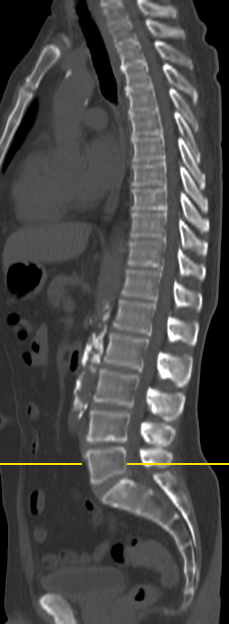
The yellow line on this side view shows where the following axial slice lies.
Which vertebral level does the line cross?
The slice is at L5.
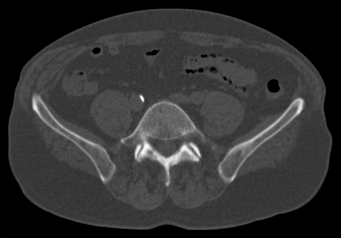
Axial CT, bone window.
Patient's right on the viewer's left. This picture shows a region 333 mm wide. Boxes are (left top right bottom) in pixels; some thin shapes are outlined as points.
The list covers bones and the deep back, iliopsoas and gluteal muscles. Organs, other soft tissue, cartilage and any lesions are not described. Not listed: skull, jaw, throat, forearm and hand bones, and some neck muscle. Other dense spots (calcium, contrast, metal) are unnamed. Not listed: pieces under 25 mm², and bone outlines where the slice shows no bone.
L5 vertebra: outline 160,101 181,107 205,138 203,142 196,133 173,139 145,138 148,145 163,157 170,157 185,144 198,158 169,165 167,185 162,163 148,157 137,160 143,148 141,139 131,145 122,142 122,138 139,125 149,107. Left ilium: outline 299,97 304,100 304,108 275,136 252,151 239,166 233,180 226,183 217,167 229,149 261,132. The right ilium is at outline 34,92 63,126 104,147 114,164 114,173 108,182 100,179 94,163 84,151 38,117 31,103. The left deep back muscles are at (175 166 219 205). Right deep back muscles: (115 160 162 207). Left gluteus medius: (242 123 299 173). Right gluteus medius at outline 34,121 76,146 90,160 93,173 85,173 58,157 38,136. The left psoas is at (200 92 241 134). Right psoas at (92 91 130 131). The right iliacus is at (60 118 96 139).